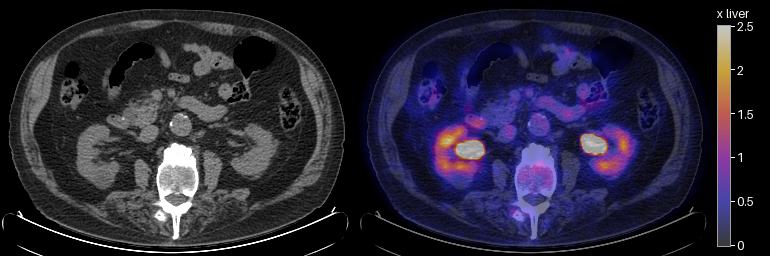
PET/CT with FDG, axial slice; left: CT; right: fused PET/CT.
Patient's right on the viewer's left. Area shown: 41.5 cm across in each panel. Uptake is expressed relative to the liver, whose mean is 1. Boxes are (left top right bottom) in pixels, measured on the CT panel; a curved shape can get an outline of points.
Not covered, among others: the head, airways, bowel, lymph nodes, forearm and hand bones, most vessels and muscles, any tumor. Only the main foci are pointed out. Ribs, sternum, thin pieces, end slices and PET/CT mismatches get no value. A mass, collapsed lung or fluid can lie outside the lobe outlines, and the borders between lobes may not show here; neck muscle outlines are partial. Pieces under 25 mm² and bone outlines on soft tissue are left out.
The slice passes through the abdomen.
| Structure | Location | Uptake |
|---|---|---|
| left kidney | (231 124 277 174) | about 1.2 x liver |
| right kidney | (77 124 119 187) | about 1.3 x liver |
| pancreas | (127 98 159 125) | about 0.5 x liver |
| aorta | (170 114 191 134) | about 0.7 x liver |
| IVC | (140 125 158 142) | about 0.8 x liver |
| left paraspinal muscles | (182 205 227 241) | about 0.2 x liver |
| right paraspinal muscles | (121 207 170 237) | about 0.3 x liver |
| left psoas muscle | (203 152 219 194) | about 0.2 x liver |
| right psoas muscle | (134 161 147 192) | about 0.4 x liver |
| vertebra | (156 146 197 238) and (157 213 163 219) | about 0.7 x liver |
On PET there is increased uptake at (223 134 248 154), in or next to the left kidney (peak above the display maximum of 2.5 x liver). On PET there is increased uptake at (84 137 94 144) and (98 140 125 158), in or next to the right kidney (highest among them: peak above the display maximum of 2.5 x liver).